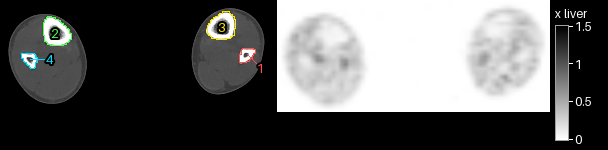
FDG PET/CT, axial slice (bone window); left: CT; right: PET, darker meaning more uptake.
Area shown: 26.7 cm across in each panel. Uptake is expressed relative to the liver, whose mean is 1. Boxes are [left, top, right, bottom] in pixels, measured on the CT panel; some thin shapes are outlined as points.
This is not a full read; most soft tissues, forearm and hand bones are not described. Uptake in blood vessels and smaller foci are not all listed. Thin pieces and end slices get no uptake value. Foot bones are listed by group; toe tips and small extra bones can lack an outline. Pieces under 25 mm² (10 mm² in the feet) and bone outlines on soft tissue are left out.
The slice passes through the lower legs.
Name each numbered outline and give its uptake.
1: left fibula
2: right tibia, mean uptake 0.1 times the liver's
3: left tibia, mean uptake 0.1 times the liver's
4: right fibula